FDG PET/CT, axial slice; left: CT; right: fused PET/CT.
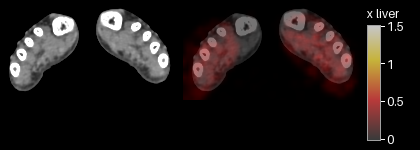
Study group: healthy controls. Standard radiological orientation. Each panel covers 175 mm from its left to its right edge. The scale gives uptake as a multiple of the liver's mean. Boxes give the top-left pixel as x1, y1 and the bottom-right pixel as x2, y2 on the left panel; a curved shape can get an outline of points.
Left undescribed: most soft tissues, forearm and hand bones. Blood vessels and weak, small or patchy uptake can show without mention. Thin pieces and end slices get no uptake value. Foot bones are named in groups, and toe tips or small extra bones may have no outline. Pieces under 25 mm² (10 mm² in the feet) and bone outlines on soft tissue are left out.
Ankle or foot level.
On this slice:
Left metatarsal bones: x1=101 y1=11 x2=121 y2=30 and x1=158 y1=53 x2=167 y2=67 and x1=150 y1=42 x2=158 y2=53 and x1=131 y1=22 x2=140 y2=30 and x1=143 y1=31 x2=150 y2=40; mean uptake 0.1 times the liver's
Right metatarsal bones: x1=52 y1=16 x2=73 y2=35 and x1=10 y1=63 x2=19 y2=76 and x1=17 y1=49 x2=26 y2=60 and x1=34 y1=28 x2=42 y2=35 and x1=25 y1=38 x2=32 y2=46; mean uptake 0.0 times the liver's